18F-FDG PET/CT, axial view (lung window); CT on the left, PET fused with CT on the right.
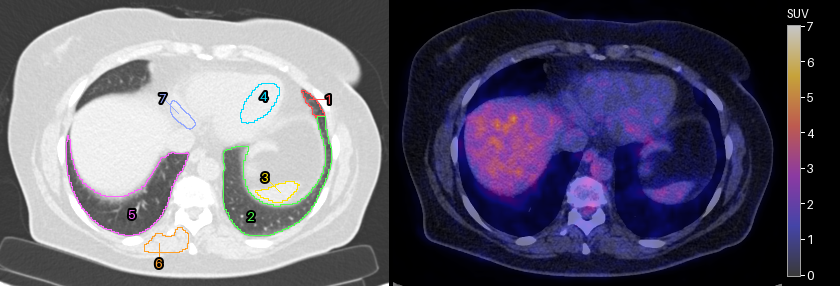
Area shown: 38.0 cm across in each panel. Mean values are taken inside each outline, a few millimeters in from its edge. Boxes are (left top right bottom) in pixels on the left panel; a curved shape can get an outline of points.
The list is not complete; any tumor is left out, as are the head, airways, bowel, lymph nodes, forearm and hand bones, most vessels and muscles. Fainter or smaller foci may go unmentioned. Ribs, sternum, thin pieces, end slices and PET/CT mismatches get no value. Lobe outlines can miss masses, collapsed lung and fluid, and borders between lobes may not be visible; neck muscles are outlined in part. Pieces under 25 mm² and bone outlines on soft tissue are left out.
Level of the lung bases and upper abdomen.
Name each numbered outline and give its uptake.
1: left upper lobe
2: left lower lobe, SUVmean 0.8, well below the liver
3: spleen, SUVmean 1.9, below the liver
4: left ventricle, SUVmean 1.2, well below the liver
5: right lower lobe, SUVmean 0.8, well below the liver
6: right deep back muscles, SUVmean 0.7
7: right atrium
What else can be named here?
Liver: (72 98 168 191); SUVmean 3.0
Right middle lobe: (75 59 151 109); SUVmean 0.5, well below the liver
Stomach: (249 166 256 174)
Myocardium: (212 75 284 143); SUVmean 1.3, below the liver
Right ventricle: (183 71 254 117); SUVmean 1.3, below the liver
Aorta: (197 158 220 180); SUVmean 2.1, below the liver
Inferior vena cava: (166 129 194 151); SUVmean 1.4, below the liver
Left deep back muscles: (198 227 242 255); SUVmean 0.8
Vertebrae (parts of three levels): (181 176 207 188) and (174 193 202 206) and (177 210 185 215) and (200 210 210 217) and (175 216 211 232) and (168 229 173 234) and (191 244 196 254)
Right ribs: (69 81 85 105) and (58 138 63 163) and (71 196 97 231) and (124 236 142 243)
Left ribs: (314 90 328 109) and (332 136 337 158) and (309 189 327 217) and (246 240 270 246)